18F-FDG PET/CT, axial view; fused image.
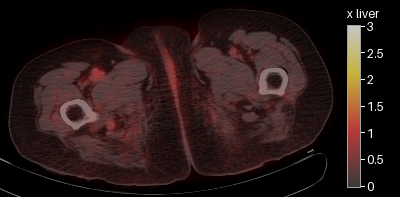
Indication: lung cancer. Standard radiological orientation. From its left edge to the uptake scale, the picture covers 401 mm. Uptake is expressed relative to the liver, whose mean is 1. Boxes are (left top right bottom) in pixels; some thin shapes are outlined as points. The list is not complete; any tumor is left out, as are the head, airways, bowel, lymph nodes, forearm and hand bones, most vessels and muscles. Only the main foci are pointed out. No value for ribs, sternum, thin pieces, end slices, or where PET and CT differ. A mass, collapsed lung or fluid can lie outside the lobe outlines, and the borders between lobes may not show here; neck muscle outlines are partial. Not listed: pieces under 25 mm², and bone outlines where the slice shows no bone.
Upper thighs.
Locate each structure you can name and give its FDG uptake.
The left gluteus maximus is at (251 106 289 140), mean uptake 0.2 times the liver's. The right gluteus maximus is at (70 137 144 166), mean uptake 0.2 times the liver's. The left femur is at (259 68 287 94), mean uptake 0.2 times the liver's. The right femur is at (60 99 98 128), mean uptake 0.2 times the liver's.